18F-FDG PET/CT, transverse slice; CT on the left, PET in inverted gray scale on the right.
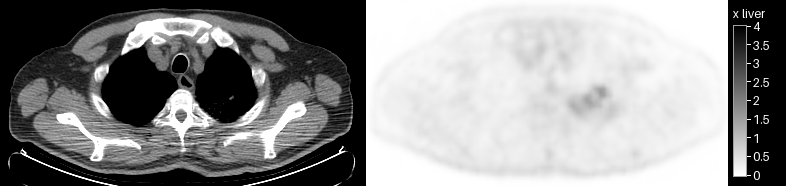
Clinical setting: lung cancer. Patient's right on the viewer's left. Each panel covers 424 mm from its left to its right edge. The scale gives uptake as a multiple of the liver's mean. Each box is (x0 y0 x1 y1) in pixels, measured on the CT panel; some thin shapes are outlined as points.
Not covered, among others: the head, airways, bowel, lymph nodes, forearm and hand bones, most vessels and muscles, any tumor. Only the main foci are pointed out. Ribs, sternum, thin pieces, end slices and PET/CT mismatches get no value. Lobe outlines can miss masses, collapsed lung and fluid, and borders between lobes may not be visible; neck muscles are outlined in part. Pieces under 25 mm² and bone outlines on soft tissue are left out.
Chest.
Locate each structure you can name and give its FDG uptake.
The left upper lobe is at (197 49 254 122), mean uptake 0.3 times the liver's. Right upper lobe, (103 49 175 125), mean uptake 0.2 times the liver's. Left deep back muscles (186 128 211 150): mean uptake 0.4 times the liver's. Right deep back muscles (151 126 178 149): mean uptake 0.4 times the liver's. Left clavicle: (198 32 210 43). Right clavicle: (152 35 164 43). Left scapula, outline 298,101 303,102 305,111 291,119 276,136 273,157 265,155 265,145 261,139 255,139 262,138 257,135 232,138 235,134 248,130 269,128 289,105, mean uptake 0.3 times the liver's. Right scapula, outline 64,112 73,113 94,135 128,138 139,147 110,143 104,147 101,158 93,160 93,142 76,126 59,121 57,116, mean uptake 0.4 times the liver's. Sternum at (153 18 206 35). The vertebrae (parts of two levels) are at (170 90 192 103) and outline 174,105 189,105 192,113 205,126 189,126 182,140 171,124 158,126 157,123 170,113. Right ribs at (122 27 143 54) and (95 65 107 80) and (93 96 109 116). The left ribs are at (217 30 238 52) and (252 69 264 84) and outline 261,101 262,105 260,110 249,122 239,126 232,126 237,124 246,113 and (194 104 210 123).
Focal uptake in the left lung field, in or next to the left upper lobe, at (232 88 238 95): peak uptake 1.6 times the liver's mean. There is a focus of increased uptake in the left lung field (peak uptake 1.4 times the liver's mean), at (220 98 225 104).